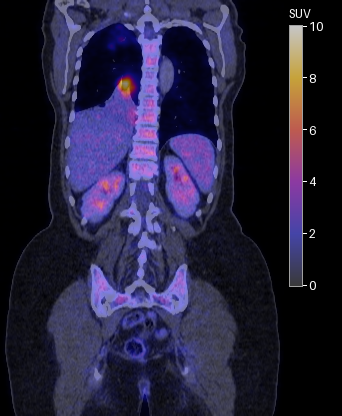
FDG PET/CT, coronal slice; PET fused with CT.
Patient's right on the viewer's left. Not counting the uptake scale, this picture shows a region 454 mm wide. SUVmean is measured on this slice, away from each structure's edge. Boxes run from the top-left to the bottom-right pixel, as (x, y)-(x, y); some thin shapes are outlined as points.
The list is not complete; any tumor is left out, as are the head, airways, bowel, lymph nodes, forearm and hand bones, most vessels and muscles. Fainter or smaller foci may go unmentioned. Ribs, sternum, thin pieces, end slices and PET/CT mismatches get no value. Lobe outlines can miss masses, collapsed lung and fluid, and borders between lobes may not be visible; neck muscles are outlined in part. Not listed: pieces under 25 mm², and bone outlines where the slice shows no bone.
The plane lies in the back part of the trunk.
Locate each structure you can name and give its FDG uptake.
Outlined structures:
Left kidney: (164, 156)-(198, 216); SUVmean 3.1, above the liver
Right kidney: (81, 171)-(124, 222); SUVmean 3.4, above the liver
Liver: (68, 116)-(128, 190); SUVmean 2.2
Left lower lobe: (159, 41)-(216, 147); SUVmean 0.6, well below the liver
Right lower lobe: outline (121, 73) (110, 95) (92, 106) (75, 110) (77, 90) (90, 92) (95, 96) (105, 90) (108, 84) (114, 81) and outline (139, 60) (141, 62) (139, 66) (139, 85) (136, 102) (134, 102) (131, 94) (136, 89) (136, 86) (130, 76) (123, 75) (126, 69) (132, 67); SUVmean 0.6, well below the liver
Left upper lobe: (162, 28)-(207, 61); SUVmean 0.5, well below the liver
Right upper lobe: (77, 24)-(141, 95); SUVmean 0.6, well below the liver
Spleen: (169, 135)-(214, 192); SUVmean 2.9, above the liver
Aorta: (159, 58)-(174, 95); SUVmean 1.2, below the liver
Left deep back muscles: (147, 230)-(183, 286) and (151, 0)-(166, 18); SUVmean 0.7
Right deep back muscles: (96, 227)-(134, 284) and (125, 0)-(142, 20); SUVmean 0.7
Left gluteus maximus: (181, 279)-(232, 415); SUVmean 0.5
Right gluteus maximus: (53, 279)-(99, 415); SUVmean 0.6
Left gluteus medius: (188, 274)-(193, 286)
Right gluteus medius: (86, 274)-(90, 289)
Right psoas: (122, 199)-(125, 205)
Left ilium: (167, 262)-(187, 312); SUVmean 2.5
Left ischium: (182, 367)-(187, 376)
Right ilium: (90, 264)-(111, 316); SUVmean 2.4
Right ischium: (94, 367)-(100, 379)
Sacrum: (105, 279)-(174, 314); SUVmean 2.3
Right clavicle: (77, 0)-(88, 6)
Left scapula: outline (221, 6) (227, 7) (226, 18) (219, 30) (219, 40) (223, 54) (223, 76) (221, 72) (222, 56) (219, 50) (217, 34) (203, 25) (203, 22) (209, 26) (219, 25) (222, 20)
Right scapula: outline (56, 0) (72, 0) (72, 5) (66, 7) (66, 12) (69, 18) (79, 26) (79, 29) (72, 34) (69, 41) (64, 91) (66, 54) (70, 32) (65, 15) (56, 5); SUVmean 0.9
Vertebrae (parts of 18 levels): (145, 0)-(147, 3) and (144, 6)-(150, 14) and (124, 13)-(128, 16) and (137, 13)-(157, 23) and (153, 21)-(167, 31) and (137, 22)-(143, 38) and (142, 39)-(158, 53) and (142, 54)-(158, 68) and (141, 69)-(157, 81) and (139, 82)-(157, 95) and (138, 97)-(158, 110) and (135, 111)-(158, 125) and (133, 126)-(157, 141) and (129, 142)-(156, 158) and (129, 161)-(156, 179) and (129, 182)-(134, 194) and (148, 182)-(152, 194) and outline (133, 202) (140, 219) (138, 231) (134, 235) (135, 219) (128, 214) (121, 214) (123, 210) (128, 210) and (147, 202)-(158, 231) and (153, 221)-(160, 231) and (128, 223)-(132, 231) and (171, 227)-(174, 229) and (138, 232)-(156, 248) and (137, 251)-(146, 265) and (137, 268)-(143, 276); SUVmean 3.2
Right ribs: (126, 24)-(133, 29) and (84, 32)-(93, 40) and (137, 36)-(140, 42) and (77, 47)-(81, 57) and (75, 62)-(80, 68) and (73, 77)-(77, 85) and (72, 92)-(75, 100) and (70, 111)-(73, 121) and (65, 137)-(69, 147) and (65, 167)-(67, 177) and (68, 195)-(73, 205) and (81, 217)-(85, 224)
Left ribs: outline (169, 21) (191, 22) (200, 30) (201, 33) (195, 29) (192, 29) (188, 25) (182, 25) (181, 23) (179, 25) (170, 25) (167, 27) (166, 24) and (158, 36)-(161, 42) and (203, 41)-(208, 50) and (208, 58)-(213, 66) and (213, 77)-(216, 87) and (213, 96)-(216, 106) and (214, 116)-(217, 126) and (217, 141)-(219, 151) and (214, 167)-(216, 177) and (208, 193)-(212, 201) and (196, 210)-(200, 214)
On PET there is increased uptake at (173, 165)-(180, 173), (178, 174)-(188, 181) and (188, 187)-(193, 194), in or next to the left kidney (brightest of these: peak SUV 5.6 in this picture). Increased uptake in or close to the right kidney lies at (92, 199)-(104, 209), (98, 180)-(110, 192) and (112, 176)-(119, 190); highest among them: peak SUV 6.0 in this picture.
There is a focus of increased uptake in the right lung field, in or next to the right lower lobe (peak SUV 9.7 in this picture), at (116, 75)-(136, 100).